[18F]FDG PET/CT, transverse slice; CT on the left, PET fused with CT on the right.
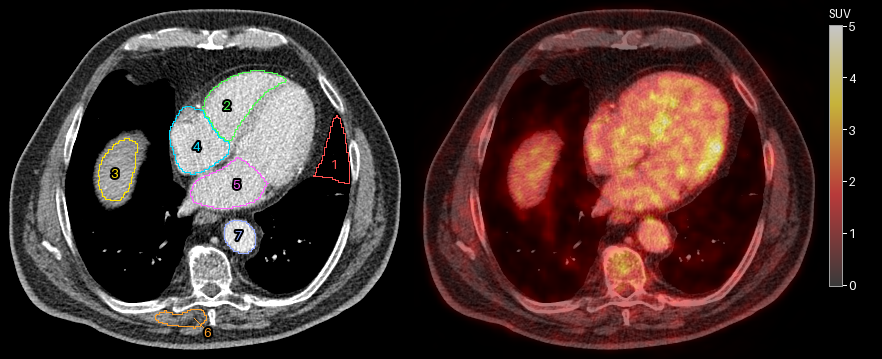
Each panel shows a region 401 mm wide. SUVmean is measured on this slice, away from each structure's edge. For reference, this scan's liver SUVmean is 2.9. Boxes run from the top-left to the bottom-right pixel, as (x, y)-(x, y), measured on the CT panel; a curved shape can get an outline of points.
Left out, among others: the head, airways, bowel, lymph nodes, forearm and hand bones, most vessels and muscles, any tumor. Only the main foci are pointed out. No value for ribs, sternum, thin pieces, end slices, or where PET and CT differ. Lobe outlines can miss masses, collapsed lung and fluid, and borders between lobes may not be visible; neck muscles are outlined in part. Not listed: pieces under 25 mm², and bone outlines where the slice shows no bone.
Lower chest and upper abdomen.
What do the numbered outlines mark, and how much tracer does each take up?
1: left upper lobe, SUVmean 0.4, well below the liver
2: right ventricle, SUVmean 2.3, below the liver
3: liver
4: right atrium, SUVmean 2.2, below the liver
5: left atrium, SUVmean 2.2, below the liver
6: right deep back muscles, SUVmean 0.8
7: aorta, SUVmean 2.2, below the liver
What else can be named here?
Left lower lobe: (245, 177)-(349, 293); SUVmean 0.6, well below the liver
Right lower lobe: (67, 155)-(191, 302); SUVmean 0.5, well below the liver
Right middle lobe: (72, 70)-(174, 169); SUVmean 0.4, well below the liver
Myocardium: outline (286, 81) (298, 84) (309, 93) (317, 122) (305, 165) (289, 182) (270, 186) (270, 181) (292, 160) (306, 128) (306, 106) (298, 93) (287, 91) (279, 96) (260, 125) (235, 152) (232, 140) (253, 106) (265, 93); SUVmean 3.0, similar to the liver
Left ventricle: (236, 92)-(305, 182); SUVmean 2.4, below the liver
Left deep back muscles: (218, 307)-(263, 323); SUVmean 0.9
Right scapula: (44, 242)-(58, 256)
Sternum: (197, 32)-(224, 49)
Vertebrae (parts of two levels): (173, 248)-(248, 311) and (208, 309)-(215, 324); SUVmean 2.1
Right ribs: (64, 109)-(80, 163) and (56, 190)-(72, 249) and (107, 298)-(168, 313)
Left ribs: (319, 76)-(343, 111) and (349, 141)-(358, 179) and outline (344, 224) (348, 224) (348, 232) (343, 248) (328, 276) (311, 296) (285, 305) (258, 305) (247, 301) (244, 294) (267, 300) (286, 300) (303, 292) (332, 256)